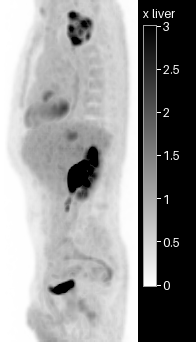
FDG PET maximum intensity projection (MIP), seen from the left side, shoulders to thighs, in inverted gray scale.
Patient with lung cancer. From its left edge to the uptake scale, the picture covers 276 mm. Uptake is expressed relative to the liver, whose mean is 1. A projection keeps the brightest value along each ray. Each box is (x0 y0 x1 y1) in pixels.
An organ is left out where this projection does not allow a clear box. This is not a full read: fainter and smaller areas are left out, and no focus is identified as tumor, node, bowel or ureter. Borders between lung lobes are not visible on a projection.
[{"structure": "heart", "location": "(24 74 75 132)", "uptake": "up to 2.3 x liver"}, {"structure": "liver", "location": "(20 117 112 200)", "uptake": "around 1.1 on the scale as projected"}, {"structure": "bladder", "location": "(46 279 75 297)", "uptake": "peak above the display maximum of 3 x liver"}, {"structure": "kidney region", "location": "(69 139 104 202)", "uptake": "peak above the display maximum of 3 x liver"}]
An area of increased uptake lies at the level of the chest, covering (66 9 93 47); peak above the display maximum of 3 x liver.